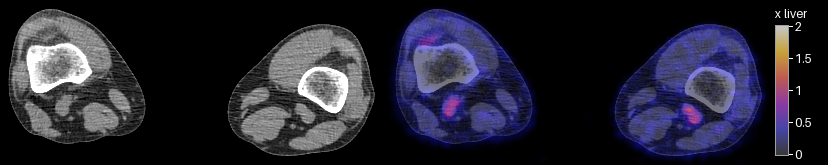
18F-FDG PET/CT, transverse slice; CT on the left, PET fused with CT on the right.
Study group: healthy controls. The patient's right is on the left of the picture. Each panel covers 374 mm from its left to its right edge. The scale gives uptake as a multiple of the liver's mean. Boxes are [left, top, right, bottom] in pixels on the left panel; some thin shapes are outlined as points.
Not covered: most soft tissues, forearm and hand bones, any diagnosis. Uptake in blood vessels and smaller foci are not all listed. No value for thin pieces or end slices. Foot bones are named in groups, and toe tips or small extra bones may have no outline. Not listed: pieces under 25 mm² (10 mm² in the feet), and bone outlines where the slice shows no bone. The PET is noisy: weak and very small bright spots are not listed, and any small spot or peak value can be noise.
The slice passes through the thighs.
[{"structure": "left femur", "location": "[298, 66, 348, 112]", "uptake": "mean uptake 0.1 times the liver's"}, {"structure": "right femur", "location": "[27, 43, 91, 92]", "uptake": "mean uptake 0.1 times the liver's"}]